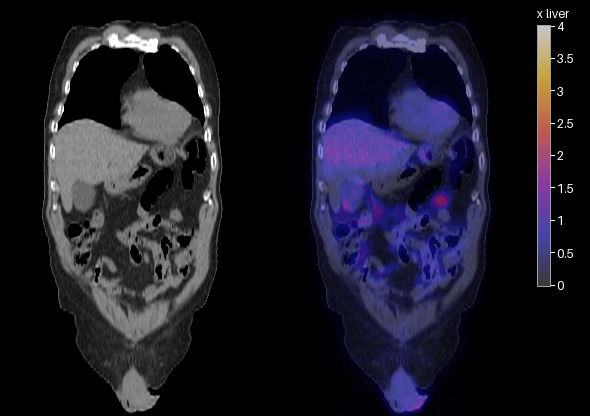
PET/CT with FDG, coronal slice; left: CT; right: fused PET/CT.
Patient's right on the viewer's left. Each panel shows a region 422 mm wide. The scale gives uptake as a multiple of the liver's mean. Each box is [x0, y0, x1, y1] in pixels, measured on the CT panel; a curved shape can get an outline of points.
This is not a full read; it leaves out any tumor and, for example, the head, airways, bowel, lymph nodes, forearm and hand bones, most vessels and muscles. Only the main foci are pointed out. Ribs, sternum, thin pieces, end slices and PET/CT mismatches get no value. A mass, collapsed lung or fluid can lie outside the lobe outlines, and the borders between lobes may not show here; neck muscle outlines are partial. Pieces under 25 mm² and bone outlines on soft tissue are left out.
The plane lies in the front part of the trunk.
The gallbladder is at [73, 181, 95, 212], mean uptake 0.9 times the liver's. Liver [56, 119, 149, 212]: here 0.9 times the whole liver's mean. Right middle lobe, [59, 91, 119, 127], mean uptake 0.3 times the liver's. Left upper lobe [144, 47, 203, 121]: mean uptake 0.2 times the liver's. Right upper lobe, [70, 47, 137, 93], mean uptake 0.2 times the liver's. The stomach is at [104, 163, 152, 193] and [150, 144, 175, 165], mean uptake 0.4 times the liver's. Myocardium at [158, 103, 190, 137]. The left ventricle is at [166, 109, 185, 130], mean uptake 0.8 times the liver's. The right ventricle is at [125, 91, 176, 143], mean uptake 0.6 times the liver's. Sternum at [114, 34, 149, 52]. Right ribs at [92, 44, 97, 49] and [73, 63, 77, 71] and [65, 81, 69, 93] and [59, 106, 63, 115] and [52, 122, 56, 130] and [51, 144, 54, 159] and [51, 181, 53, 187]. Left ribs at [172, 47, 178, 52] and [189, 66, 193, 74] and [198, 88, 202, 96] and [204, 106, 208, 115] and [205, 131, 209, 140] and [211, 153, 215, 168].